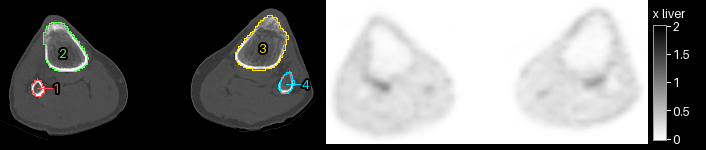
FDG PET/CT, transverse slice (bone window); left: CT; right: PET, darker meaning more uptake.
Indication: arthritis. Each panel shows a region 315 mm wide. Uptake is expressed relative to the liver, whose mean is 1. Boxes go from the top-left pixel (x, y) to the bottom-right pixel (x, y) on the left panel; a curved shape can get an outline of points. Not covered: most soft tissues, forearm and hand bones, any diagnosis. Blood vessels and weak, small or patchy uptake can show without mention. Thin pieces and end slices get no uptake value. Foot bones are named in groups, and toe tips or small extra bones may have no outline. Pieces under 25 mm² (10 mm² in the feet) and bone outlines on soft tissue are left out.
The slice passes through the lower legs.
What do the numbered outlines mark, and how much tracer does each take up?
1: right fibula
2: right tibia, about 0.1 x liver
3: left tibia, about 0.1 x liver
4: left fibula